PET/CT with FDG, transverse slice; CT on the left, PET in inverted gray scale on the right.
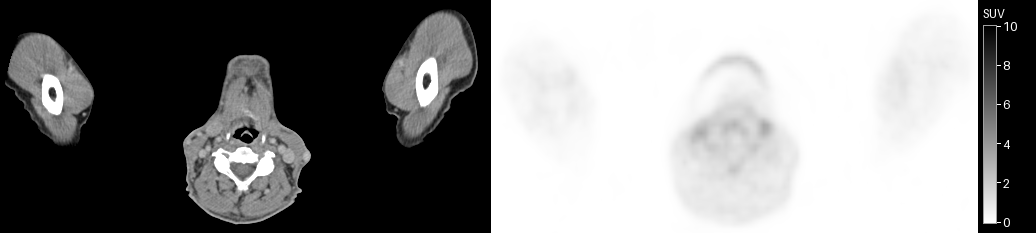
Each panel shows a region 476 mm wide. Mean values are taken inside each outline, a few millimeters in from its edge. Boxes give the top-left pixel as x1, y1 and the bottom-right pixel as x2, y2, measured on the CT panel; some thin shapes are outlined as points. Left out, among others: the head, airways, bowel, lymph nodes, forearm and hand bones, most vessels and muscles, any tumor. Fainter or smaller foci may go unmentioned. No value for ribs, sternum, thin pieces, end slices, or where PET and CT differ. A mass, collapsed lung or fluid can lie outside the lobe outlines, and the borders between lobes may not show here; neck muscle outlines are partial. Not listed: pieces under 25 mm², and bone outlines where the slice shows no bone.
Middle of the neck.
[{"structure": "left humerus", "location": "x1=416 y1=57 x2=437 y2=106", "uptake": "mean SUV 0.5"}, {"structure": "right humerus", "location": "x1=42 y1=74 x2=62 y2=114", "uptake": "mean SUV 0.7"}, {"structure": "cervical vertebrae (parts of two levels)", "location": "x1=212 y1=148 x2=256 y2=162 and x1=266 y1=151 x2=274 y2=156 and x1=217 y1=154 x2=227 y2=162 and x1=257 y1=155 x2=271 y2=167 and outline 215,158 218,162 228,163 231,173 241,182 247,180 257,168 268,168 271,165 273,168 267,174 255,176 245,190 238,190 234,180 218,170", "uptake": "mean SUV 1.4"}]
A focus of increased uptake lies in the middle of the neck, left of the midline, in front of the spine, at x1=271 y1=123 x2=276 y2=132; SUV up to 3.3 here.